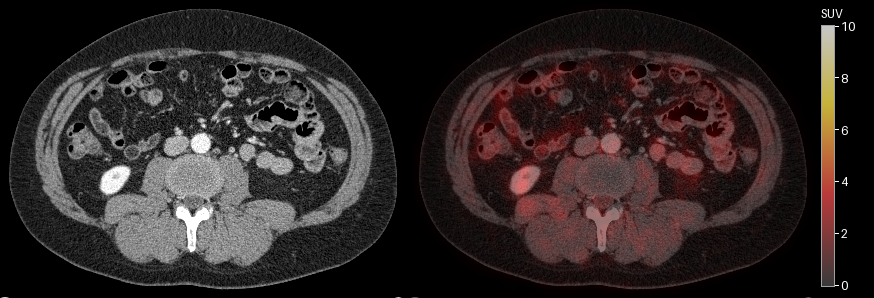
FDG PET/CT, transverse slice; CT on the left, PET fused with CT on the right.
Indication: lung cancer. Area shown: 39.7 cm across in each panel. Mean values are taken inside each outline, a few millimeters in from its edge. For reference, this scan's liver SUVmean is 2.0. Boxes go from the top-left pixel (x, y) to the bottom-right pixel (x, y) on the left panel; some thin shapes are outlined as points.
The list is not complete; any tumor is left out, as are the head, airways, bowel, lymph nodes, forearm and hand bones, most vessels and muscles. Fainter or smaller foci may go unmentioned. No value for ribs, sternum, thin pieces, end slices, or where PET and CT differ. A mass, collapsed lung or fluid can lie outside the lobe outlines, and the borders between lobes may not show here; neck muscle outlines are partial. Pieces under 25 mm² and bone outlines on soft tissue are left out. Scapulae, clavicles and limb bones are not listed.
Abdominal level.
On this slice:
- Right kidney: (99, 165) to (130, 193); mean SUV 2.3, above the liver
- Aorta: (191, 133) to (210, 152); mean SUV 1.4, below the liver
- IVC: (165, 136) to (187, 155); mean SUV 1.1, below the liver
- Left paraspinal muscles: (200, 214) to (268, 261); mean SUV 0.9
- Right paraspinal muscles: (117, 214) to (184, 260); mean SUV 0.9
- Left psoas muscle: (222, 156) to (247, 203); mean SUV 1.1
- Right psoas muscle: (143, 157) to (167, 203); mean SUV 1.0
- Vertebra: outline (179, 207) (187, 210) (191, 217) (195, 217) (197, 211) (203, 208) (208, 213) (207, 218) (196, 225) (193, 250) (188, 247) (188, 228) (185, 220) (177, 215)